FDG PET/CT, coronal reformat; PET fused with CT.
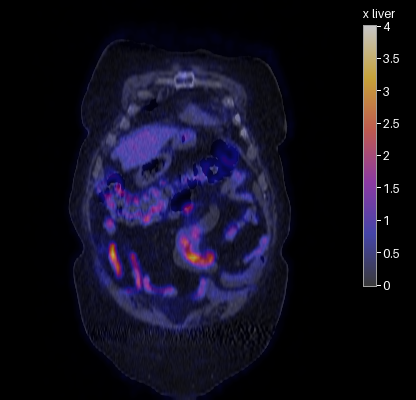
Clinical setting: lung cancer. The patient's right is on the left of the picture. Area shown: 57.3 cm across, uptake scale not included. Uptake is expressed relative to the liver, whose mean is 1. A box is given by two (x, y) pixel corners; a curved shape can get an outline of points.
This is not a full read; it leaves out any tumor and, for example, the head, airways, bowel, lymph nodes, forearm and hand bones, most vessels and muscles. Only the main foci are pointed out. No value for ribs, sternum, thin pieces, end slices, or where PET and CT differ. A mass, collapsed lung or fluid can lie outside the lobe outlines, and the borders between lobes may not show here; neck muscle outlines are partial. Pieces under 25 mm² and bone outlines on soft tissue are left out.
The plane lies in the front part of the trunk.
On this slice:
Liver: (111, 128)-(177, 171); mean uptake on this slice 0.9 times the whole liver's mean
Right middle lobe: (147, 100)-(155, 108)
Stomach: (135, 153)-(171, 186) and (172, 128)-(196, 149); mean uptake 0.5 times the liver's
Right ventricle: (180, 103)-(217, 127); mean uptake 0.5 times the liver's
Sternum: (174, 72)-(194, 90)
Left rib: (243, 128)-(246, 133)
Further areas of uptake in the abdomen or pelvis: (182, 241)-(212, 261), (110, 244)-(119, 274) and (145, 219)-(147, 221); highest among them: peak uptake 3.5 times the liver's mean.